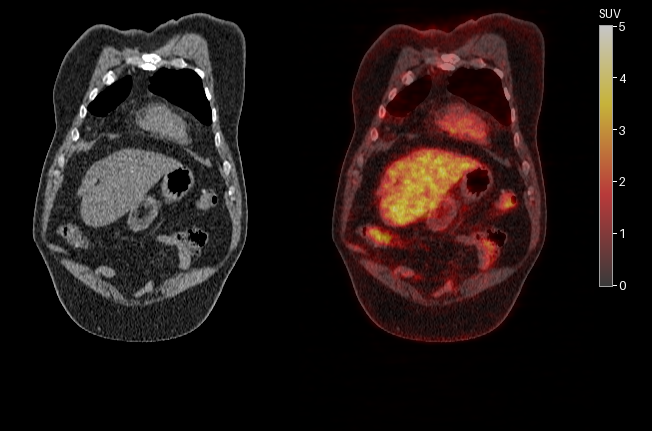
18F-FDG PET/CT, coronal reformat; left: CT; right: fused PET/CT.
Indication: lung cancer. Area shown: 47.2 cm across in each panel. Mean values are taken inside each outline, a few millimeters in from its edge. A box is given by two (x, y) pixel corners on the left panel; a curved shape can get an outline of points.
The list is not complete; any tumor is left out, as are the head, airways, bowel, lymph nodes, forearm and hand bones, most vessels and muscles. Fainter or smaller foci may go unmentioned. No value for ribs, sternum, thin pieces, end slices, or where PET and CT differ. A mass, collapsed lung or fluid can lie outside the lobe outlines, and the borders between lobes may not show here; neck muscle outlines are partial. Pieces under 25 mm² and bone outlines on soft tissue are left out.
The plane lies in the front part of the trunk.
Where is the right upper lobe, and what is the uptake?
At (92, 79)-(130, 102); SUVmean about 0.3.
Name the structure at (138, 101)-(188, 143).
Right ventricle, SUVmean about 1.7.
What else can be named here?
Right ribs: (103, 71)-(112, 83) and (89, 88)-(97, 98) and (80, 105)-(85, 115) and (71, 127)-(78, 140)
Sternum: (141, 52)-(158, 70)
Liver: (77, 148)-(180, 226)
Stomach: (161, 165)-(193, 201) and (127, 195)-(160, 231)
Left upper lobe: (148, 69)-(210, 123); SUVmean about 0.4
Left ribs: (182, 62)-(185, 66) and (194, 69)-(202, 78) and (205, 88)-(210, 98) and (211, 109)-(214, 121) and (215, 133)-(219, 145) and (224, 161)-(229, 166)
Right middle lobe: (88, 97)-(123, 115)